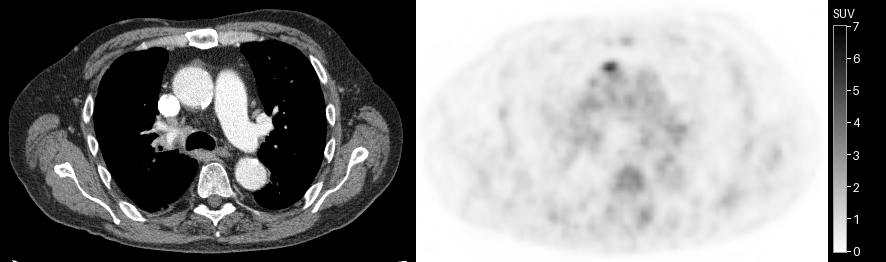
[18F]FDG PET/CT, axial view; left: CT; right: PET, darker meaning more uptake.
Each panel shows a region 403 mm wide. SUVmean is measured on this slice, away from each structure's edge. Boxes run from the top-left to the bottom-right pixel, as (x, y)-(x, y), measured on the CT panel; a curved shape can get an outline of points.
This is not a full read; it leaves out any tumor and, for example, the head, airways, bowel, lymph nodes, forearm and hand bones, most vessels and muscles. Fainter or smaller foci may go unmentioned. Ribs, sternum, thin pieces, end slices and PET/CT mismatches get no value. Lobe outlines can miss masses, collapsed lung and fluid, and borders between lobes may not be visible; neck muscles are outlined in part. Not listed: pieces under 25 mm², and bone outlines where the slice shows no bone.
Thoracic level.
[{"structure": "lower lobe of the left lung", "location": "(254, 166)-(314, 210)", "uptake": "mean SUV 0.7"}, {"structure": "lower lobe of the right lung", "location": "(138, 163)-(195, 211)", "uptake": "mean SUV 0.9"}, {"structure": "upper lobe of the left lung", "location": "(242, 41)-(325, 174)", "uptake": "mean SUV 0.6"}, {"structure": "upper lobe of the right lung", "location": "(94, 47)-(191, 200) and (139, 147)-(149, 156) and (142, 133)-(155, 142)", "uptake": "mean SUV 0.6"}, {"structure": "aorta", "location": "(174, 69)-(213, 106) and (235, 157)-(265, 190)", "uptake": "mean SUV 1.8"}, {"structure": "pulmonary artery", "location": "(215, 71)-(259, 153)", "uptake": "mean SUV 1.8"}, {"structure": "left paraspinal muscles", "location": "(222, 214)-(256, 234)", "uptake": "mean SUV 1.2"}, {"structure": "right paraspinal muscles", "location": "(175, 216)-(211, 234)", "uptake": "mean SUV 1.1"}, {"structure": "left scapula", "location": "outline (358, 147) (366, 149) (366, 157) (351, 166) (345, 180) (337, 189) (330, 192) (314, 211) (316, 202) (345, 177) (352, 152)"}, {"structure": "right scapula", "location": "outline (63, 163) (71, 166) (78, 184) (88, 195) (98, 199) (110, 209) (119, 221) (117, 223) (104, 206) (84, 195) (71, 177) (60, 176) (55, 171) (55, 167)"}, {"structure": "sternum", "location": "(185, 29)-(219, 48)"}, {"structure": "vertebra", "location": "(198, 163)-(231, 197) and (194, 206)-(234, 223)", "uptake": "mean SUV 2.7"}, {"structure": "right ribs", "location": "(83, 97)-(93, 120) and (88, 135)-(97, 154) and (98, 166)-(110, 188) and (120, 201)-(144, 220)"}, {"structure": "left ribs", "location": "(311, 57)-(327, 82) and (326, 104)-(334, 123) and (325, 138)-(334, 162) and (303, 183)-(321, 208)"}]
Focal uptake in the chest, right of the midline, next to the aorta, at (188, 62)-(200, 71): SUV up to 5.7 here.